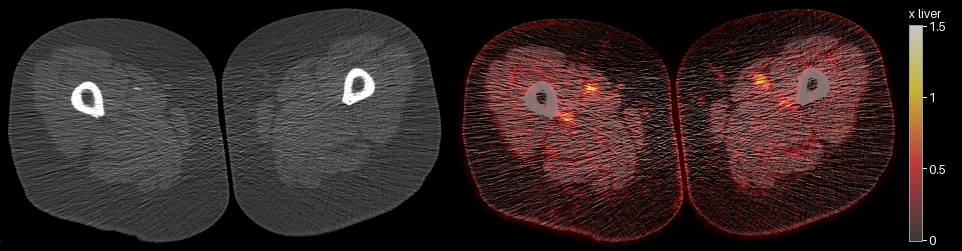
FDG PET/CT, axial slice (bone window); CT on the left, PET fused with CT on the right.
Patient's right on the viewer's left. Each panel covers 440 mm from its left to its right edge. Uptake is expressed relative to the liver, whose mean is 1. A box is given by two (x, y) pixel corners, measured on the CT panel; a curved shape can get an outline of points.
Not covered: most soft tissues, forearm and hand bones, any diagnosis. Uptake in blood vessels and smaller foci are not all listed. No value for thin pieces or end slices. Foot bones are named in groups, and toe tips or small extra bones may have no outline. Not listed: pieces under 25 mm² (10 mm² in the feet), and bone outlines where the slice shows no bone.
Thighs.
[{"structure": "left femur", "location": "(341, 67)-(375, 105)", "uptake": "about 0.1 x liver"}, {"structure": "right femur", "location": "(70, 80)-(104, 118)", "uptake": "about 0.1 x liver"}]